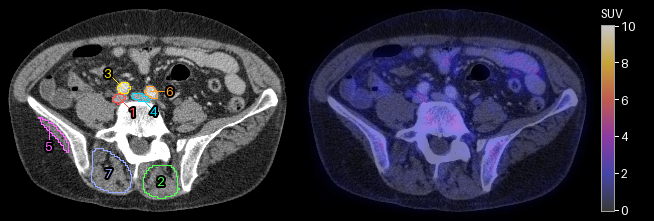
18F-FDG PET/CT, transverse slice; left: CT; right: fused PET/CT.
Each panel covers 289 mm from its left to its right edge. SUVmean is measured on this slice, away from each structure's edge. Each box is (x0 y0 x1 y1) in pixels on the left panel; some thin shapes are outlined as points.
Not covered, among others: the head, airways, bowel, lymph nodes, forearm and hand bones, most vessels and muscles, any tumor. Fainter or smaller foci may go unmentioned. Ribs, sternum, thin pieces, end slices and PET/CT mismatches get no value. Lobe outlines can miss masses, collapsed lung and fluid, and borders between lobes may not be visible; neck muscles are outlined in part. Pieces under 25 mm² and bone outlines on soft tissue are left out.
The slice passes through the pelvis.
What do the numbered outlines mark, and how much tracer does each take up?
1: right common iliac vein
2: left deep back muscles, SUVmean 0.8
3: right iliac artery
4: left common iliac vein
5: right gluteus medius
6: left common iliac artery
7: right deep back muscles, SUVmean 0.8
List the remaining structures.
Left gluteus medius: outline 263,111 270,111 270,118 253,139 214,166 201,169 201,157 215,139; SUVmean 0.6
Left psoas: (172 100 203 129); SUVmean 0.8
Left iliacus: (197 116 237 135)
Right psoas: (75 93 113 124); SUVmean 0.9
Left ilium: outline 268,89 273,90 276,103 215,135 200,153 190,189 183,190 181,160 189,140 207,136 245,116; SUVmean 2.1
Right ilium: outline 27,96 33,97 49,113 83,136 88,159 88,167 83,173 78,170 67,137 57,125 32,107; SUVmean 2.1
Sacrum: (177 140 184 150)
Vertebra: (97 102 167 164); SUVmean 2.4